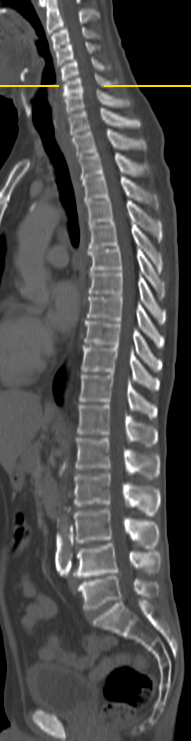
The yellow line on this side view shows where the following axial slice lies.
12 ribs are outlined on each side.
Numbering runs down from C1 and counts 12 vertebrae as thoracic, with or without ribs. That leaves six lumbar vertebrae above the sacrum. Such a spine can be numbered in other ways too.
The slice is at C6.
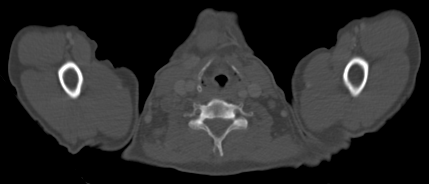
Axial CT, bone window.
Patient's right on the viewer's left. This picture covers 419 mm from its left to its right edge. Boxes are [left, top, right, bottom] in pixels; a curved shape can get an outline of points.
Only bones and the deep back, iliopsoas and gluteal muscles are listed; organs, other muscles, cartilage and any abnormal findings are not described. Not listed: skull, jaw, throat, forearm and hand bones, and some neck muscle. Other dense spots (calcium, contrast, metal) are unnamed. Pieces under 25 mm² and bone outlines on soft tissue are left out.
| Structure | Location |
|---|---|
| C6 vertebra | outline 212,100 234,106 242,103 242,111 252,113 244,116 239,109 234,110 234,119 246,123 246,128 226,133 220,141 222,155 217,148 214,151 214,140 206,131 189,126 189,121 196,120 201,110 195,109 193,116 186,116 194,111 194,104 205,106 |
| part of C7 | [237, 118, 246, 122] |
| left humerus | [343, 56, 368, 97] |
| right humerus | [58, 60, 83, 99] |
| left deep back muscles (part) | [225, 133, 247, 155] |
| right deep back muscles (part) | [185, 136, 208, 154] |